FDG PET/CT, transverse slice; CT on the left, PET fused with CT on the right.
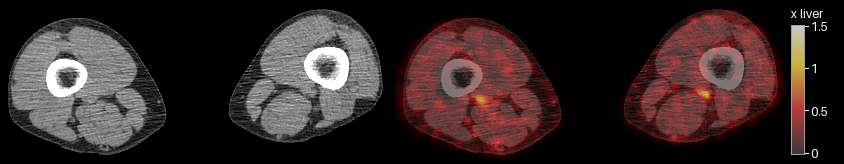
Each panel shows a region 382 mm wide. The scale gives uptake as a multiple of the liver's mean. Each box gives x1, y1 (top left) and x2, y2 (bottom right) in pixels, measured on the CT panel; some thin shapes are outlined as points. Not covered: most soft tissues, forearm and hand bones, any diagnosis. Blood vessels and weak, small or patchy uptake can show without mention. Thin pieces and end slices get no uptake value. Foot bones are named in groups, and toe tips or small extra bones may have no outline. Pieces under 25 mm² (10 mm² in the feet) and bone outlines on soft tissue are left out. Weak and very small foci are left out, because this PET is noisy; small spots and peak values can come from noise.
Thighs.
| Structure | Location | Uptake |
|---|---|---|
| left femur | x1=304 y1=47 x2=348 y2=89 | about 0.1 x liver |
| right femur | x1=46 y1=59 x2=87 y2=97 | about 0.1 x liver |